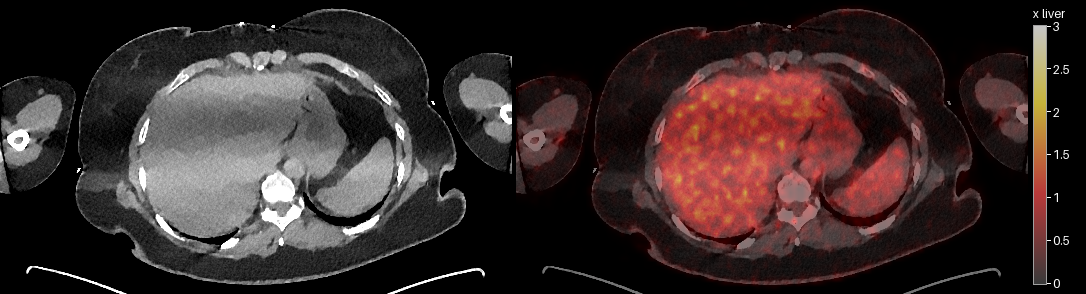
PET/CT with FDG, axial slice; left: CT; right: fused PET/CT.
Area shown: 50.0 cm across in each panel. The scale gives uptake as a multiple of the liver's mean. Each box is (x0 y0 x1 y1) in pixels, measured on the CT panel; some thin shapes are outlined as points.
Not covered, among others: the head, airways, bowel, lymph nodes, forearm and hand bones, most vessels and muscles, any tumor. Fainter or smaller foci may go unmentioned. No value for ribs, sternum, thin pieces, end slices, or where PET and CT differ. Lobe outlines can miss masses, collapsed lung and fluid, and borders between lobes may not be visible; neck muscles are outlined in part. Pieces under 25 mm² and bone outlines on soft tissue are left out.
Lower chest and upper abdomen.
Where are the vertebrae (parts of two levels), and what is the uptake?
At (262 173 300 215) and (262 213 300 230); mean uptake 0.5 times the liver's.
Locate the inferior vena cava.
At (253 159 265 171).
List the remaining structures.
Right lower lobe: (202 236 229 244)
Left ribs: (340 65 357 77) and (375 86 390 104) and (395 125 404 139) and (398 163 404 185) and (343 215 377 233)
Sternum: (254 61 267 69)
Right deep back muscles: (238 225 277 253); mean uptake 0.2 times the liver's
Left humerus: (500 104 511 123)
Right ribs: (169 71 188 90) and (140 118 148 142) and (140 168 145 190) and (157 215 183 241) and (221 237 239 248)
Stomach: (290 81 346 176); mean uptake 0.7 times the liver's
Left deep back muscles: (286 220 336 247); mean uptake 0.2 times the liver's
Spleen: (316 137 393 215); mean uptake 0.8 times the liver's
Aorta: (284 157 304 176); mean uptake 0.7 times the liver's
Liver: (144 71 311 236); here 1.0 times the whole liver's mean
Left lower lobe: outline 307,199 316,211 335,219 355,219 377,209 369,218 357,224 333,224 310,209
Right humerus: (6 130 28 150); mean uptake 0.3 times the liver's